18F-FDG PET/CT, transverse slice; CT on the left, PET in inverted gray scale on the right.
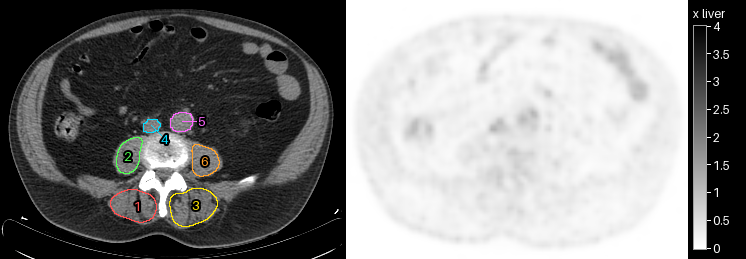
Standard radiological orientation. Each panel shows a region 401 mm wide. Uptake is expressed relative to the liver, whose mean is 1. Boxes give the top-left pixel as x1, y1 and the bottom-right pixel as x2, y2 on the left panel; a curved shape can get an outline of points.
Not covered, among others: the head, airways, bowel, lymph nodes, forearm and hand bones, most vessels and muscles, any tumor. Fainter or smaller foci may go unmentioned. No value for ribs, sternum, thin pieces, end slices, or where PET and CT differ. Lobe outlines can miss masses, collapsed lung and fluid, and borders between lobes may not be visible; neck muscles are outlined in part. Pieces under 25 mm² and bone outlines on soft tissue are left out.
Lower abdomen, at the iliac crests.
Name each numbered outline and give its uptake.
1: right deep back muscles, mean uptake 0.3 times the liver's
2: right psoas, mean uptake 0.4 times the liver's
3: left deep back muscles, mean uptake 0.3 times the liver's
4: inferior vena cava
5: aorta, mean uptake 0.8 times the liver's
6: left psoas, mean uptake 0.3 times the liver's
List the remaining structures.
Left ilium: x1=240 y1=177 x2=254 y2=185
Vertebrae (parts of two levels): x1=179 y1=151 x2=186 y2=162 and x1=150 y1=159 x2=179 y2=168 and x1=139 y1=170 x2=154 y2=189 and x1=172 y1=173 x2=186 y2=190 and outline 152,179 157,180 162,188 169,180 175,181 179,186 179,189 174,188 167,192 164,200 166,212 162,216 159,213 160,192 154,187 146,189 145,186 146,182